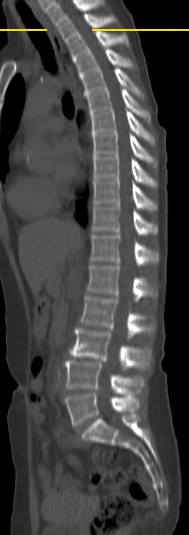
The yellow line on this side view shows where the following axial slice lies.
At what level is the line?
The line crosses the T2 vertebral body.
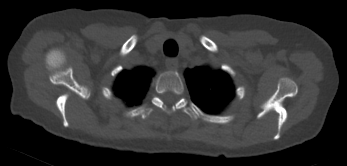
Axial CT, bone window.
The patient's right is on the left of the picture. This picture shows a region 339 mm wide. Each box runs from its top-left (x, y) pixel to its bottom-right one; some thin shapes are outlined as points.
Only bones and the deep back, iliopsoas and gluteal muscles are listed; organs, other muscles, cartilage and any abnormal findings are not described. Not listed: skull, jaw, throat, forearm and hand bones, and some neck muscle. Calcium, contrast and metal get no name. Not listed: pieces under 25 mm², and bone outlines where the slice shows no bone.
| Structure | Location |
|---|---|
| T2 | (155, 72) to (182, 93) and (152, 99) to (163, 109) |
| part of T3 | (173, 99) to (195, 119) and (142, 109) to (151, 117) and (154, 98) to (162, 103) |
| left rib 1 | (221, 65) to (234, 75) |
| left rib 2 | (236, 88) to (243, 99) |
| left rib 3 | (188, 102) to (230, 122) |
| right rib 1 | (111, 66) to (122, 76) |
| right rib 2 | (103, 88) to (112, 98) |
| right rib 3 | (129, 108) to (144, 115) |
| left clavicle | (200, 36) to (217, 52) |
| right clavicle | (120, 36) to (137, 57) |
| right humerus | (44, 48) to (69, 72) |
| left scapula | (258, 77) to (297, 138) |
| right scapula | outline (67, 66) (71, 67) (73, 77) (89, 88) (90, 94) (86, 98) (75, 94) (68, 97) (65, 125) (56, 105) (64, 89) (49, 79) (49, 73) |
| left paraspinal muscles | (172, 112) to (194, 131) |
| right paraspinal muscles | (141, 108) to (165, 130) |